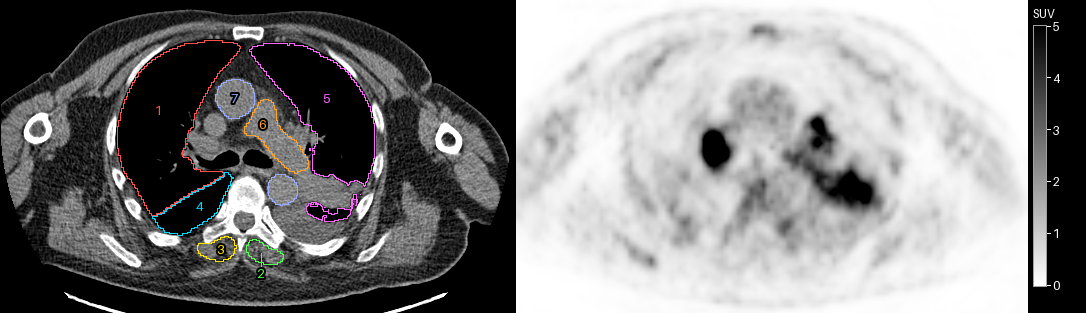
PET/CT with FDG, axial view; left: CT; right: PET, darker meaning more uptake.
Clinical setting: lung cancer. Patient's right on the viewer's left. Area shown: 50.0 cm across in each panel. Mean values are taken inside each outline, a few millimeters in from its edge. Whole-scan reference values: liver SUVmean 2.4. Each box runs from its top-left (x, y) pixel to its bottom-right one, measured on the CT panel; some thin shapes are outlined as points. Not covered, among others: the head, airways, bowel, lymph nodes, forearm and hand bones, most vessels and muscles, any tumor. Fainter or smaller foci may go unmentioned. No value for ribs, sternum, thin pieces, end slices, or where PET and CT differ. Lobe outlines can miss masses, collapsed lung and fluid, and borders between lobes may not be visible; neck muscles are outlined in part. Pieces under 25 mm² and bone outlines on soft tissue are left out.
Chest.
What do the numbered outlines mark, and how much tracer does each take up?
1: right upper lobe, SUVmean 0.7, well below the liver
2: left deep back muscles, SUVmean 1.0
3: right deep back muscles, SUVmean 0.9
4: right lower lobe, SUVmean 1.1, below the liver
5: left upper lobe, SUVmean 0.6, well below the liver
6: pulmonary artery, SUVmean 2.1, similar to the liver
7: aorta, SUVmean 1.6, below the liver
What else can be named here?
Left lower lobe: (323, 206) to (336, 213) and (320, 226) to (327, 232)
Left humerus: (435, 122) to (461, 153); SUVmean 0.9
Right humerus: (24, 112) to (51, 142); SUVmean 1.4
Left scapula: (358, 234) to (386, 260)
Right scapula: outline (103, 233) (111, 236) (134, 255) (140, 264) (137, 266) (129, 264) (116, 254) (102, 239); SUVmean 1.8
Sternum: (233, 27) to (263, 39)
Vertebrae (parts of two levels): (239, 178) to (262, 196) and (231, 188) to (235, 194) and outline (229, 192) (237, 200) (256, 207) (251, 212) (237, 210) (233, 214) (233, 224) (239, 232) (226, 232) (206, 242) (203, 234) (228, 218) and (253, 203) to (260, 212) and outline (254, 213) (260, 213) (260, 222) (277, 240) (276, 247) (272, 247) (256, 233) (248, 233) (255, 224) and (238, 238) to (244, 249); SUVmean 1.8
Right ribs: (127, 47) to (162, 85) and (107, 118) to (116, 152) and (113, 169) to (124, 188) and (126, 200) to (140, 218) and (217, 205) to (225, 218) and (151, 233) to (180, 245)
Left ribs: (329, 51) to (356, 78) and (372, 105) to (382, 131) and (373, 155) to (382, 177) and (356, 195) to (371, 219) and (264, 207) to (284, 240) and (297, 238) to (343, 255)
There is a focus of increased uptake in the chest, right of the midline, next to the right upper lobe (peak above SUV 5, the top of the scale), at (185, 128) to (215, 171). Increased uptake in the chest, left of the midline, next to the left upper lobe and the pulmonary artery covers (298, 167) to (360, 208) (peak above SUV 5, the top of the scale). There is a focus of increased uptake in the chest, left of the midline, next to the left upper lobe and the pulmonary artery (peak above SUV 5, the top of the scale), at (293, 116) to (317, 152).